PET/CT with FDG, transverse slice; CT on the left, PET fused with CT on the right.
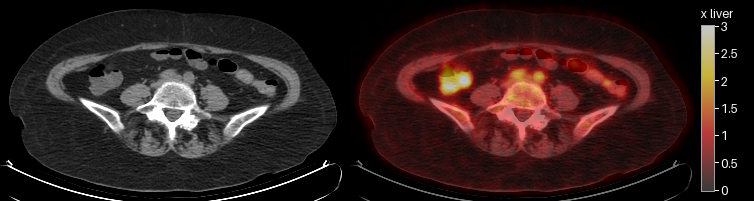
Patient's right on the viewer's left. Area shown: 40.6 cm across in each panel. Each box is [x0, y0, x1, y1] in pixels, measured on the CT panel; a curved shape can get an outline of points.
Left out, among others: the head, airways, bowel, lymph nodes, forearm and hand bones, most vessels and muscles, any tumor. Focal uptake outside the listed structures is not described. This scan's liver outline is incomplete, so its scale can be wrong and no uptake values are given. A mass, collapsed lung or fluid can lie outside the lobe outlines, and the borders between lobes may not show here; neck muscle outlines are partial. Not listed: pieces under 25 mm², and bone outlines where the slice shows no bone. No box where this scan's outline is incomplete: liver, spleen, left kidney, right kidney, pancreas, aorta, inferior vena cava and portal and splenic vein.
Lower abdomen, at the iliac crests.
Labeled structures:
Left common iliac artery: [184, 72, 193, 83]
Right common iliac artery: [160, 70, 174, 78]
Left iliac vein: [166, 75, 182, 81]
Right iliac vein: [152, 80, 162, 87]
Left deep back muscles: [177, 131, 220, 157]
Right deep back muscles: [124, 121, 167, 155]
Left psoas: [202, 85, 226, 109]
Right psoas: [121, 84, 149, 105]
Left ilium: outline 265,105 266,109 245,124 235,135 225,129 236,115
Right ilium: outline 82,99 114,111 119,117 122,128 113,130 105,120 84,105
Vertebrae (parts of two levels): [137, 82, 210, 138] and [182, 122, 189, 129]